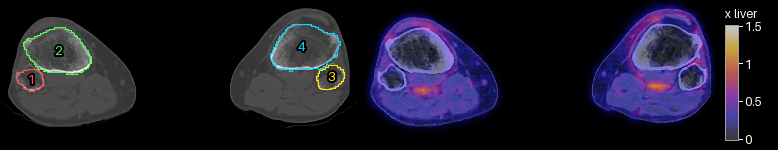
FDG PET/CT, axial slice (bone window); left: CT; right: fused PET/CT.
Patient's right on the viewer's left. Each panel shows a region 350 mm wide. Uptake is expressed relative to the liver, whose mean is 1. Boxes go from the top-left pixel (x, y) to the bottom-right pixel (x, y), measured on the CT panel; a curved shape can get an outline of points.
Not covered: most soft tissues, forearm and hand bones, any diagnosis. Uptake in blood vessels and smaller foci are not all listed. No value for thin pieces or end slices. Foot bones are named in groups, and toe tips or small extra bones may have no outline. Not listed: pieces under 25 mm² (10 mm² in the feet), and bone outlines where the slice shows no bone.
Knee region.
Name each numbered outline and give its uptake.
1: right fibula, mean uptake 0.1 times the liver's
2: right tibia, mean uptake 0.1 times the liver's
3: left fibula, mean uptake 0.1 times the liver's
4: left tibia, mean uptake 0.1 times the liver's